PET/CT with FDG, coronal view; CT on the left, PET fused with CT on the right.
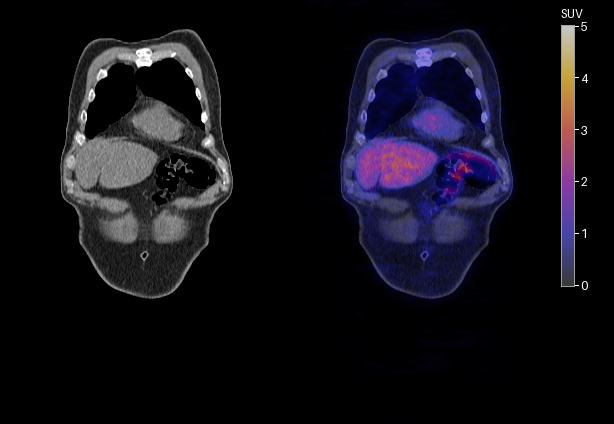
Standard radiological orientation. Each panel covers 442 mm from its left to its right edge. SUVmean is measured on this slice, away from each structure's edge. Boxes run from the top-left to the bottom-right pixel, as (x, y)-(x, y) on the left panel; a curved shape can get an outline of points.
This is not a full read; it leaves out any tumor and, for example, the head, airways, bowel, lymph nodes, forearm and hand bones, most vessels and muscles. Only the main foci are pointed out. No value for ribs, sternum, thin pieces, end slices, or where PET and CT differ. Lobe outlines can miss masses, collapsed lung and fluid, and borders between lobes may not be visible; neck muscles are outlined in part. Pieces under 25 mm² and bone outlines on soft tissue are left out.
The plane lies in the front part of the trunk.
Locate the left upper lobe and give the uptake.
At (135, 60)-(203, 128); SUVmean about 0.3.
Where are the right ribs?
At (96, 69)-(105, 78) and (88, 90)-(94, 98) and (81, 111)-(85, 121) and (76, 133)-(83, 142).
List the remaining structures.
Right middle lobe: (85, 99)-(133, 138); SUVmean about 0.4
Left ribs: (186, 69)-(191, 76) and (195, 88)-(200, 98) and (201, 113)-(207, 121)
Right upper lobe: (94, 64)-(133, 102); SUVmean about 0.5
Right ventricle: (133, 101)-(181, 140); SUVmean about 1.2
Liver: (74, 137)-(157, 188); SUVmean about 2.0
Sternum: (134, 49)-(152, 67)